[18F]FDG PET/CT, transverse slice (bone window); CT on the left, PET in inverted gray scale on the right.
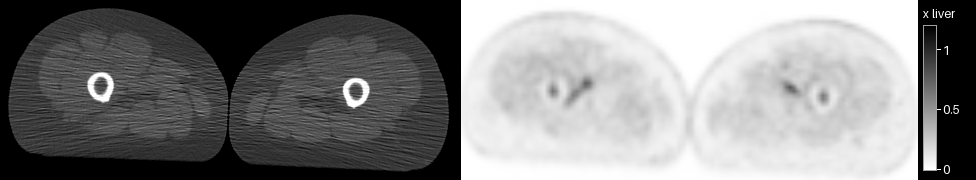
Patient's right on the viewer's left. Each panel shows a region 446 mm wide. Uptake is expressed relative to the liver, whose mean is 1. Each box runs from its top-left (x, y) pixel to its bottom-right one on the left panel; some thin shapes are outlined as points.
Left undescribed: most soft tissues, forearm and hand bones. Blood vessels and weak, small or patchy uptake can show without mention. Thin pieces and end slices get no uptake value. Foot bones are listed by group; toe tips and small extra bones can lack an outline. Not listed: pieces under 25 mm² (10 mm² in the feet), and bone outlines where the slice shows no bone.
The slice passes through the thighs.
[{"structure": "left femur", "location": "(342, 76) to (370, 108)", "uptake": "mean uptake 0.3 times the liver's"}, {"structure": "right femur", "location": "(86, 71) to (114, 103)", "uptake": "mean uptake 0.3 times the liver's"}]